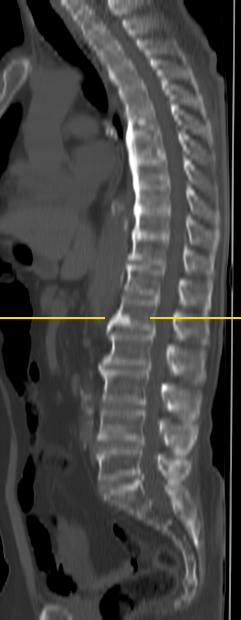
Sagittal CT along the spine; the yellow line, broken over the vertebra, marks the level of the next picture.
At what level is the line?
Level: L1.
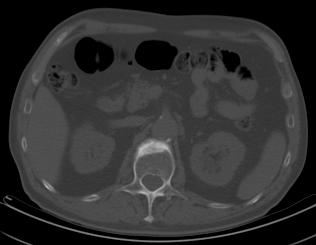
CT, axial slice, bone window.
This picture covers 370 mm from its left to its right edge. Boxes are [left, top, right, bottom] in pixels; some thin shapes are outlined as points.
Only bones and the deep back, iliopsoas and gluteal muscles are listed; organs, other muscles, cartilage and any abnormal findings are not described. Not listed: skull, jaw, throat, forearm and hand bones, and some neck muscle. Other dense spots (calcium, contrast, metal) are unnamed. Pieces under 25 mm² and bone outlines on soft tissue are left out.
[{"structure": "L1 vertebra", "location": "outline 148,140 162,142 169,147 174,164 169,184 183,196 173,194 167,198 157,195 151,203 150,221 145,219 149,213 145,194 117,190 134,180 135,154 138,147"}, {"structure": "left 9th rib", "location": "[287, 115, 293, 127]"}, {"structure": "left 10th rib", "location": "[284, 152, 290, 166]"}, {"structure": "left 11th rib", "location": "[247, 194, 261, 204]"}, {"structure": "left 12th rib", "location": "[209, 203, 230, 208]"}, {"structure": "right 9th rib", "location": "[24, 99, 31, 113]"}, {"structure": "right 10th rib", "location": "[22, 137, 26, 151]"}, {"structure": "right 11th rib", "location": "[42, 180, 53, 191]"}, {"structure": "right 12th rib", "location": "[82, 195, 98, 200]"}, {"structure": "left deep back muscles", "location": "[155, 199, 214, 223]"}, {"structure": "right deep back muscles", "location": "[77, 195, 144, 221]"}, {"structure": "left psoas", "location": "[177, 170, 182, 183]"}, {"structure": "right psoas", "location": "[121, 167, 127, 176]"}]